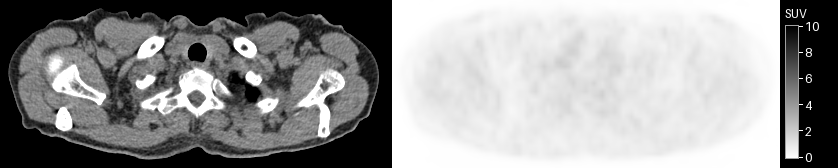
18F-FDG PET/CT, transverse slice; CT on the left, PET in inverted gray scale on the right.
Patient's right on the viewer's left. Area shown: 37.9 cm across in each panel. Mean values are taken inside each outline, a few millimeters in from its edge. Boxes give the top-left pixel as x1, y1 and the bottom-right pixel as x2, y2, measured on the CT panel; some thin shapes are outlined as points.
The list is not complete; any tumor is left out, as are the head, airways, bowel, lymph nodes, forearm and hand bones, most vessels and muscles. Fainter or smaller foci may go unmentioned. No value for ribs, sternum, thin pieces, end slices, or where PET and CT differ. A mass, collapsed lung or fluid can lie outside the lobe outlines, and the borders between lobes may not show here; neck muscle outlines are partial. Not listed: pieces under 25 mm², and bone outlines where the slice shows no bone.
The slice passes through the thoracic inlet.
Left upper lobe: x1=245 y1=87 x2=258 y2=100. Left thyroid lobe at x1=199 y1=37 x2=216 y2=58. Right thyroid lobe at x1=180 y1=37 x2=198 y2=57. The left deep back muscles are at x1=202 y1=111 x2=230 y2=134, SUVmean 1.0. Right deep back muscles, x1=162 y1=109 x2=190 y2=131, SUVmean 1.0. The left clavicle is at x1=234 y1=37 x2=256 y2=58, SUVmean 0.7. Right clavicle x1=137 y1=36 x2=163 y2=59: SUVmean 0.7. Right humerus: x1=45 y1=54 x2=68 y2=79. Left scapula outline 329,69 336,71 344,83 324,99 330,116 329,132 320,136 319,109 297,104 315,85 320,73: SUVmean 1.1. Right scapula, x1=50 y1=64 x2=104 y2=104 and x1=55 y1=107 x2=71 y2=130, SUVmean 1.0. Vertebrae (parts of two levels), x1=179 y1=69 x2=212 y2=88 and outline 206,84 209,84 213,96 224,103 224,108 208,108 198,116 185,103 169,113 159,110 165,98 175,97 188,87, SUVmean 1.3. Right ribs at x1=136 y1=75 x2=155 y2=88 and x1=142 y1=90 x2=171 y2=108. Left ribs at x1=246 y1=72 x2=261 y2=85 and x1=215 y1=82 x2=227 y2=93 and x1=257 y1=100 x2=276 y2=111.